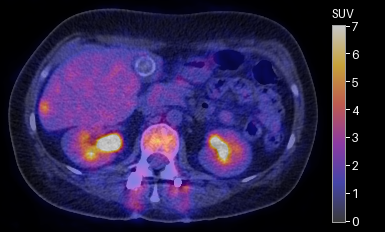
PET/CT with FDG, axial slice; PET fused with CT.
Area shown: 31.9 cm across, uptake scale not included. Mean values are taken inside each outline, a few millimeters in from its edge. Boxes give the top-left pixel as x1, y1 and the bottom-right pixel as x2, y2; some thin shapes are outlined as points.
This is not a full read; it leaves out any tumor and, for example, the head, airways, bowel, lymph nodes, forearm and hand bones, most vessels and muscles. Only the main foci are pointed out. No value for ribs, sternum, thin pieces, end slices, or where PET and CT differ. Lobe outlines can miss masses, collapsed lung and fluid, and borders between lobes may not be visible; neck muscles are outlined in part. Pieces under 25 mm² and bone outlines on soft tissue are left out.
Abdomen.
[{"structure": "gallbladder", "location": "x1=137 y1=57 x2=149 y2=68"}, {"structure": "left kidney", "location": "x1=198 y1=128 x2=251 y2=176", "uptake": "SUVmean 2.8"}, {"structure": "right kidney", "location": "x1=61 y1=125 x2=122 y2=167", "uptake": "SUVmean 5.1"}, {"structure": "liver", "location": "x1=38 y1=45 x2=140 y2=130", "uptake": "SUVmean 2.3"}, {"structure": "pancreas", "location": "x1=152 y1=83 x2=183 y2=102", "uptake": "SUVmean 1.9"}, {"structure": "stomach", "location": "x1=183 y1=63 x2=209 y2=81", "uptake": "SUVmean 1.6"}, {"structure": "aorta", "location": "x1=166 y1=109 x2=182 y2=124"}, {"structure": "left deep back muscles", "location": "x1=163 y1=180 x2=222 y2=208", "uptake": "SUVmean 1.5"}, {"structure": "right deep back muscles", "location": "x1=90 y1=176 x2=148 y2=205", "uptake": "SUVmean 1.6"}, {"structure": "right psoas", "location": "x1=132 y1=148 x2=136 y2=155"}, {"structure": "vertebrae (parts of two levels)", "location": "x1=134 y1=123 x2=177 y2=175 and x1=143 y1=169 x2=151 y2=175 and x1=161 y1=169 x2=169 y2=178 and x1=150 y1=186 x2=159 y2=201", "uptake": "SUVmean 3.7"}, {"structure": "right ribs", "location": "x1=30 y1=112 x2=34 y2=128 and x1=67 y1=166 x2=80 y2=173"}, {"structure": "left ribs", "location": "x1=292 y1=85 x2=297 y2=93 and x1=287 y1=134 x2=294 y2=147 and x1=243 y1=176 x2=256 y2=181"}]
On PET there is increased uptake at x1=209 y1=134 x2=238 y2=164, in or next to the left kidney (peak above SUV 7, the top of the scale). Increased uptake in or close to the right kidney lies at x1=81 y1=133 x2=122 y2=160; peak above SUV 7, the top of the scale.
Further areas of uptake in the abdomen or pelvis: x1=41 y1=103 x2=47 y2=111; peak SUV 5.0 in this picture.